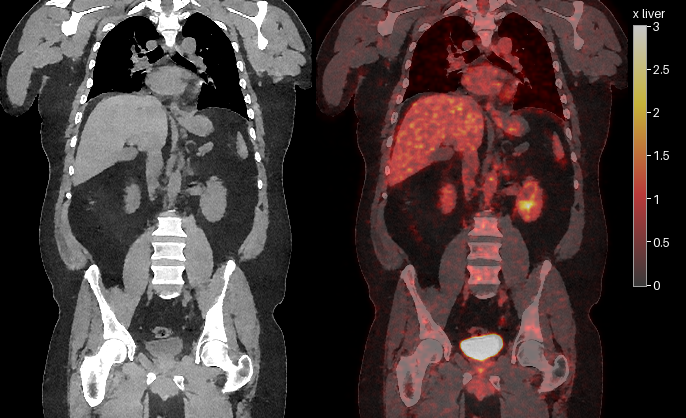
18F-FDG PET/CT, coronal slice; left: CT; right: fused PET/CT.
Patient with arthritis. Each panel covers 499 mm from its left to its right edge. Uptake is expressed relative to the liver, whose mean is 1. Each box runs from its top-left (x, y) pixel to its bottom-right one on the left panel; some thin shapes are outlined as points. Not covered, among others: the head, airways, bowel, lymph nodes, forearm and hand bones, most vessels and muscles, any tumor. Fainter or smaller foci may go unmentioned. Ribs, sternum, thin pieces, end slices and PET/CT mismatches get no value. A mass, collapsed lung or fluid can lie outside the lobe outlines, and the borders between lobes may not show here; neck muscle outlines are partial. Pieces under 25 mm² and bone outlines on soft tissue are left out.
The plane lies in the middle of the trunk.
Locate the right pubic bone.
At (147, 372) to (154, 383).
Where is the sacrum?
At (161, 292) to (178, 298).
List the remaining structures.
Right gluteus medius: (69, 283) to (90, 357); mean uptake 0.2 times the liver's
Left ribs: (191, 0) to (199, 5) and (179, 13) to (188, 19) and (214, 21) to (226, 29) and (232, 43) to (237, 52) and (236, 61) to (242, 70) and (239, 80) to (245, 87) and (244, 95) to (249, 103) and (247, 110) to (252, 118) and (249, 129) to (254, 139) and (255, 151) to (260, 162) and (258, 180) to (260, 188)
Gallbladder: (119, 149) to (129, 159)
Inferior vena cava: (146, 148) to (162, 198) and (155, 96) to (162, 108); mean uptake 0.6 times the liver's
Pancreas: (199, 141) to (212, 153)
Left inferior pubic (ischiopubic) ramus: (173, 374) to (183, 388); mean uptake 0.5 times the liver's
Right iliac vein: (148, 287) to (151, 289)
Urinary bladder: (146, 337) to (181, 354); peak above 3 times the liver's mean, the top of the scale
Pulmonary artery: (136, 61) to (149, 68) and (190, 55) to (203, 65)
Left atrium: (148, 68) to (182, 94); mean uptake 0.8 times the liver's
Left gluteus minimus: (224, 305) to (237, 351); mean uptake 0.2 times the liver's
Left femur: (201, 340) to (251, 392); mean uptake 0.2 times the liver's
Right iliopsoas: (101, 232) to (151, 326); mean uptake 0.2 times the liver's
Aorta: (168, 166) to (181, 203) and (182, 36) to (195, 53); mean uptake 0.9 times the liver's
Portal and splenic vein: (128, 136) to (136, 144) and (196, 151) to (200, 154)
Liver: (73, 93) to (167, 184) and (132, 149) to (135, 153); mean uptake on this slice 1.0 times the whole liver's mean
Left kidney: (200, 175) to (225, 221); mean uptake 1.3 times the liver's
Right kidney: (124, 184) to (139, 212)
Left lower lobe: (197, 75) to (247, 118); mean uptake 0.3 times the liver's
Right femur: (79, 339) to (125, 406); mean uptake 0.3 times the liver's
Left adrenal gland: (187, 165) to (193, 174)
Left iliac vein: (183, 289) to (189, 301)
Left gluteus medius: (226, 269) to (255, 352); mean uptake 0.2 times the liver's
Vertebrae (parts of 7 levels): (152, 0) to (159, 2) and (145, 0) to (160, 9) and (174, 0) to (188, 9) and (157, 14) to (179, 28) and (161, 30) to (176, 42) and (152, 217) to (185, 234) and (152, 242) to (184, 259) and (151, 265) to (183, 283); mean uptake 0.7 times the liver's
Left upper lobe: (182, 13) to (238, 80); mean uptake 0.3 times the liver's
Right upper lobe: (93, 15) to (157, 72); mean uptake 0.3 times the liver's
Stomach: (180, 114) to (212, 135); mean uptake 0.6 times the liver's
Right scapula: outline (95, 6) (101, 7) (90, 9) (88, 12) (83, 13) (76, 23) (75, 32) (66, 35) (63, 32) (63, 20) (69, 17) (71, 10) (88, 10) and (47, 0) to (69, 7); mean uptake 0.3 times the liver's
Right lower lobe: outline (140, 73) (143, 73) (143, 75) (140, 80) (140, 87) (137, 89) (129, 90) (128, 92) (126, 90) (105, 90) (91, 95) (87, 99) (91, 85) (97, 85) (103, 81) (130, 80) (137, 78); mean uptake 0.2 times the liver's
Left iliopsoas: (183, 218) to (220, 311); mean uptake 0.2 times the liver's
Spleen: (236, 133) to (247, 157); mean uptake 0.7 times the liver's
Left scapula: outline (259, 0) (265, 0) (267, 3) (265, 14) (260, 24) (260, 32) (267, 40) (263, 49) (258, 45) (257, 25) (246, 15) (229, 9) (252, 16) (257, 13); mean uptake 0.4 times the liver's
Right ribs: (127, 3) to (144, 14) and (150, 15) to (156, 22) and (103, 23) to (114, 30) and (93, 43) to (99, 50) and (89, 60) to (93, 68) and (86, 79) to (92, 87) and (80, 95) to (85, 103) and (75, 113) to (81, 123) and (70, 136) to (75, 147) and (69, 166) to (72, 174) and (66, 193) to (70, 198)
Right ilium and acetabulum: outline (91, 264) (96, 265) (97, 283) (104, 301) (134, 343) (132, 358) (128, 357) (128, 353) (120, 344) (114, 341) (107, 341) (103, 336) (104, 323) (99, 303) (91, 285) (84, 277) (86, 269); mean uptake 0.5 times the liver's
Right middle lobe: (93, 64) to (139, 84); mean uptake 0.3 times the liver's
Left ilium and acetabulum: outline (229, 259) (233, 260) (235, 266) (221, 299) (221, 319) (223, 320) (223, 332) (226, 341) (224, 344) (208, 343) (200, 350) (199, 362) (196, 362) (196, 345) (205, 326) (206, 314) (216, 302) (224, 286) (224, 270); mean uptake 0.4 times the liver's
Right gluteus minimus: (86, 294) to (100, 349); mean uptake 0.2 times the liver's
On PET there is increased uptake at (206, 201) to (216, 209), in or next to the left kidney (peak above 3 times the liver's mean, the top of the scale). The bladder's uptake reaches beyond its CT outline.